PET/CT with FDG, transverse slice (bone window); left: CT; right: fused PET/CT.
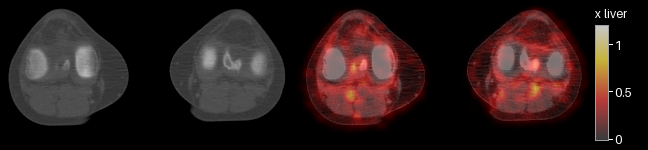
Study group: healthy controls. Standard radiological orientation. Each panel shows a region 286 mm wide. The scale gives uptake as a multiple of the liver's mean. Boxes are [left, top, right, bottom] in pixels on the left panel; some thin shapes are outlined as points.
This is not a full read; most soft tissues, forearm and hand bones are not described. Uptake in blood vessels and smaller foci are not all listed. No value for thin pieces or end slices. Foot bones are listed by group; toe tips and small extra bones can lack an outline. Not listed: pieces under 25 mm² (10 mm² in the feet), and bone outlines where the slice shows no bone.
Level of the knees.
[{"structure": "left femur", "location": "[199, 41, 218, 73] and [247, 49, 266, 77]", "uptake": "about 0.1 x liver"}, {"structure": "right femur", "location": "[73, 42, 97, 81] and [26, 46, 50, 80]", "uptake": "about 0.1 x liver"}, {"structure": "left tibia", "location": "[222, 45, 242, 73]"}, {"structure": "right tibia", "location": "[56, 59, 69, 70]"}]